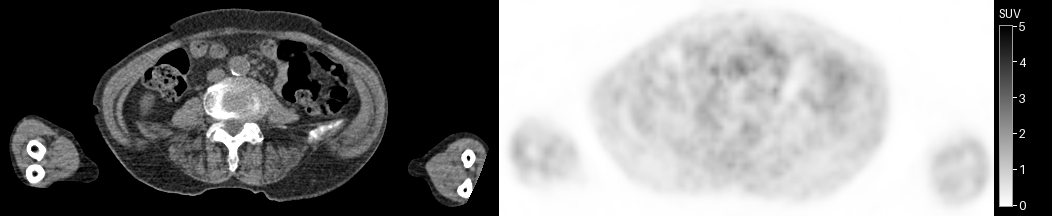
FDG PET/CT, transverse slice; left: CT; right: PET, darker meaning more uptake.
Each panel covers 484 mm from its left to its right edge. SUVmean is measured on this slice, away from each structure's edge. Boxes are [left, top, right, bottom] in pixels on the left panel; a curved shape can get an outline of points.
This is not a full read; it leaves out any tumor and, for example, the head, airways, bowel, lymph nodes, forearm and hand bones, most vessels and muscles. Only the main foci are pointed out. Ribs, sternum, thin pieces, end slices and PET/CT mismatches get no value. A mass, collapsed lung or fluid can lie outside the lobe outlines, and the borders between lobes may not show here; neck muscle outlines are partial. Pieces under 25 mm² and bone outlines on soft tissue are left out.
Level of the iliac crests.
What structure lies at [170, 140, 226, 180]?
Right deep back muscles, SUVmean 0.9.
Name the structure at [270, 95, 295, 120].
Left psoas, SUVmean 0.7.
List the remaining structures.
Aorta: [228, 55, 249, 74]; SUVmean 2.1
Inferior vena cava: [207, 69, 224, 80]
Right psoas: [173, 97, 201, 125]; SUVmean 0.8
Left ilium: [308, 120, 343, 140]
Right kidney: [141, 95, 153, 111]
Vertebrae (parts of two levels): [204, 85, 230, 119] and [207, 123, 221, 136] and [244, 123, 263, 140] and outline 244,127 254,134 257,142 244,140 237,147 237,167 230,170 227,159 230,149 221,140 211,138 218,129 235,137; SUVmean 1.3
Left deep back muscles: [241, 144, 300, 183]; SUVmean 0.9